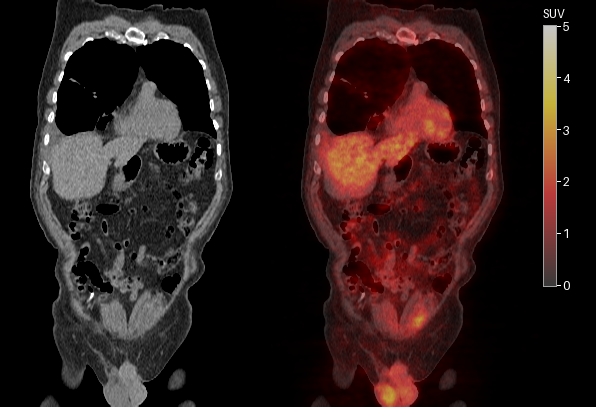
[18F]FDG PET/CT, coronal reformat; left: CT; right: fused PET/CT.
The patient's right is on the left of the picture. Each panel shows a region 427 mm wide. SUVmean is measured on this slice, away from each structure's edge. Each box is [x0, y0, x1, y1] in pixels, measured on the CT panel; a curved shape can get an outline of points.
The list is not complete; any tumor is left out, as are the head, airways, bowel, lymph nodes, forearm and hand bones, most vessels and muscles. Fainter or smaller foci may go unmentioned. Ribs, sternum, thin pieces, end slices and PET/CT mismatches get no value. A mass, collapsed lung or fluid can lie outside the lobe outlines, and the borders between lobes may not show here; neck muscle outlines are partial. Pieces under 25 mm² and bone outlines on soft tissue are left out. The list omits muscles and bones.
The plane lies in the front part of the trunk.
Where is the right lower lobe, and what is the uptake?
At [56, 75, 116, 134]; SUVmean about 0.4, well below the liver.
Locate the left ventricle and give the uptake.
At [153, 103, 176, 134]; SUVmean about 2.0, similar to the liver.
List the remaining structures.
Right ventricle: [125, 83, 157, 138]; SUVmean about 1.6, below the liver
Stomach: [153, 141, 190, 164] and [117, 156, 140, 185]; SUVmean about 0.6, well below the liver
Right middle lobe: [104, 98, 120, 106] and [96, 99, 100, 100]
Right atrium: [112, 113, 125, 132]; SUVmean about 1.2, below the liver
Left lower lobe: [190, 118, 214, 136]
Left upper lobe: [137, 41, 209, 128]; SUVmean about 0.3, well below the liver
Myocardium: [147, 99, 181, 140]; SUVmean about 1.7, below the liver
Liver: [51, 133, 144, 198]; SUVmean about 2.1
Right upper lobe: [65, 39, 138, 102]; SUVmean about 0.5, well below the liver